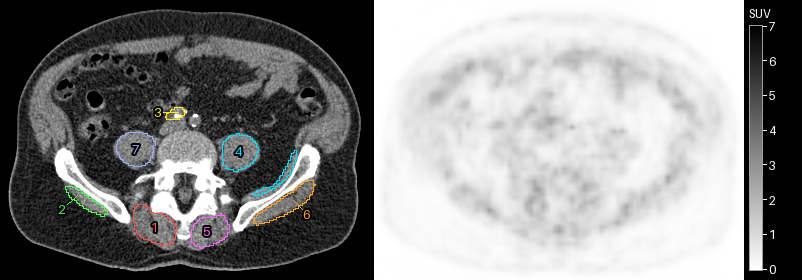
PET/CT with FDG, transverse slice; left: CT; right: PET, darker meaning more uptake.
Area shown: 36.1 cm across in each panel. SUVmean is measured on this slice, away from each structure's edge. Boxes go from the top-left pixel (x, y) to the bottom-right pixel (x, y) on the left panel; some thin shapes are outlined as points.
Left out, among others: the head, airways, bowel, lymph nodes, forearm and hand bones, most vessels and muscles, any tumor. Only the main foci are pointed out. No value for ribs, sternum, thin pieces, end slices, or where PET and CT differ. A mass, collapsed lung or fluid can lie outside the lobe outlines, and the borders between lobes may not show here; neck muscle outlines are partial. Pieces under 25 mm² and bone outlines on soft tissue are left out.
Level of the iliac crests.
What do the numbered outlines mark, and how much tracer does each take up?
1: right deep back muscles, SUVmean 1.1
2: right gluteus medius, SUVmean 1.0
3: right common iliac artery
4: left psoas and iliacus, SUVmean 0.9
5: left deep back muscles, SUVmean 1.1
6: left gluteus medius, SUVmean 0.8
7: right psoas, SUVmean 1.1
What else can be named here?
Left common iliac artery: (190, 113) to (201, 126)
Left common iliac vein: (174, 120) to (185, 129)
Right common iliac vein: (159, 121) to (173, 134)
Left ilium: outline (305, 143) (312, 144) (318, 152) (313, 174) (292, 191) (259, 209) (242, 229) (234, 231) (233, 223) (243, 204) (262, 200) (287, 182); SUVmean 1.4
Right ilium: outline (62, 146) (70, 150) (76, 168) (91, 186) (121, 201) (129, 213) (129, 222) (120, 222) (102, 203) (60, 177) (54, 158); SUVmean 1.2
Sacrum: (220, 195) to (230, 203)
Vertebra: (136, 158) to (224, 191) and outline (168, 195) (182, 215) (189, 215) (197, 200) (210, 209) (210, 212) (197, 214) (187, 223) (189, 237) (185, 239) (177, 236) (182, 221) (156, 209); SUVmean 1.5